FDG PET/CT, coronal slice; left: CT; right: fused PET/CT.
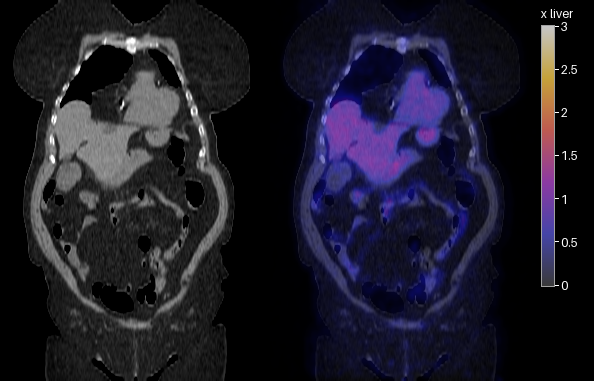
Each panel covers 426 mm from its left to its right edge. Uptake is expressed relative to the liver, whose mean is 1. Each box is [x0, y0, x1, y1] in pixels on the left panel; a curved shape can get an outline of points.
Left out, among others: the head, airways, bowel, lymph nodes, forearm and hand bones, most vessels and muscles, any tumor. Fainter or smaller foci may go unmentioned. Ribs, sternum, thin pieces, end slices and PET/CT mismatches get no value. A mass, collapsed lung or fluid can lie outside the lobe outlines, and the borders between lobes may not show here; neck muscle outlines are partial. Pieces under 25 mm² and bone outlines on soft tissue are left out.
The plane lies in the front part of the trunk.
| Structure | Location | Uptake |
|---|---|---|
| gallbladder | [64, 153, 70, 158] | - |
| liver | [56, 100, 137, 183] | mean uptake on this slice 0.9 times the whole liver's mean |
| right middle lobe | [61, 78, 104, 105] | mean uptake 0.3 times the liver's |
| left upper lobe | [152, 53, 179, 86] | - |
| right upper lobe | [78, 47, 131, 83] | mean uptake 0.2 times the liver's |
| stomach | [125, 150, 153, 171] and [145, 128, 169, 146] | mean uptake 0.9 times the liver's |
| myocardium | [154, 91, 179, 118] | - |
| left ventricle | [163, 97, 174, 111] | - |
| right ventricle | [125, 72, 169, 127] | mean uptake 0.7 times the liver's |
| sternum | [125, 37, 138, 52] | - |
| right ribs | [86, 53, 91, 58] and [75, 66, 79, 74] and [63, 84, 68, 90] and [56, 97, 61, 105] and [51, 116, 55, 124] and [50, 134, 53, 143] | - |
| left ribs | [178, 75, 182, 83] and [186, 91, 191, 99] and [191, 106, 196, 115] and [199, 125, 203, 133] and [200, 147, 204, 155] | - |